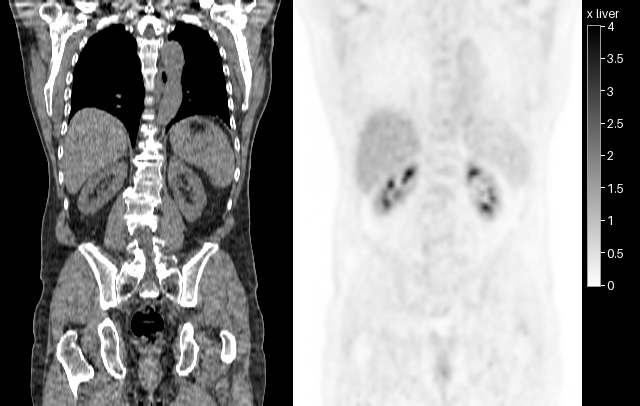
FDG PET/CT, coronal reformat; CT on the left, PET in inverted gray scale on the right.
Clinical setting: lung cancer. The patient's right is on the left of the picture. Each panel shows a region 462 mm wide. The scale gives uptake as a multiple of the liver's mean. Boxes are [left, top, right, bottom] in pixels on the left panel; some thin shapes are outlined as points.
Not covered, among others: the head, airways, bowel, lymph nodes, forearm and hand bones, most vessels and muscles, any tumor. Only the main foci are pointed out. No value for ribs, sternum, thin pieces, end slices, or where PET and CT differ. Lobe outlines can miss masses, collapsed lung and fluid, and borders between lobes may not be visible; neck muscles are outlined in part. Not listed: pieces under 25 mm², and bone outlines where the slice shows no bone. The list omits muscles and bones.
The plane lies in the back part of the trunk.
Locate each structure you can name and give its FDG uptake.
[{"structure": "right adrenal gland", "location": "[124, 153, 127, 155]"}, {"structure": "left kidney", "location": "[168, 156, 205, 221]", "uptake": "mean uptake 1.4 times the liver's"}, {"structure": "right kidney", "location": "[78, 162, 127, 214]", "uptake": "mean uptake 1.4 times the liver's"}, {"structure": "liver", "location": "[63, 109, 126, 193]", "uptake": "mean uptake on this slice 1.1 times the whole liver's mean"}, {"structure": "left lower lobe", "location": "[175, 59, 229, 124] and [166, 119, 173, 130]", "uptake": "mean uptake 0.3 times the liver's"}, {"structure": "right lower lobe", "location": "[70, 62, 144, 146]", "uptake": "mean uptake 0.3 times the liver's"}, {"structure": "left upper lobe", "location": "[169, 22, 221, 68]", "uptake": "mean uptake 0.2 times the liver's"}, {"structure": "right upper lobe", "location": "[75, 25, 139, 83]", "uptake": "mean uptake 0.2 times the liver's"}, {"structure": "spleen", "location": "[170, 116, 234, 186]", "uptake": "mean uptake 0.6 times the liver's"}, {"structure": "aorta", "location": "[156, 41, 183, 124]", "uptake": "mean uptake 0.7 times the liver's"}]
On PET there is increased uptake at [176, 169, 185, 177], [188, 203, 197, 211] and [198, 197, 201, 199], in or next to the left kidney (brightest of these: peak uptake 3.4 times the liver's mean). Increased uptake in or close to the right kidney lies at [89, 197, 96, 208], [94, 181, 101, 190] and [110, 169, 120, 183]; highest among them: peak uptake 3.9 times the liver's mean.